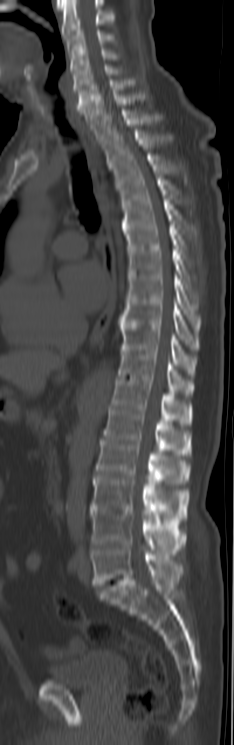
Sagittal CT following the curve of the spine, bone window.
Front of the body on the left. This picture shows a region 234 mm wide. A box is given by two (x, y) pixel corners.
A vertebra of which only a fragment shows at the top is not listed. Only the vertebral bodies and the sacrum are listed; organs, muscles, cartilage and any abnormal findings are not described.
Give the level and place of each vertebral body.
The vertebral bodies shown are:
C2: (62, 0)-(80, 39) (cut by the top edge)
C3: (67, 34)-(84, 51)
C4: (70, 50)-(88, 69)
C5: (74, 69)-(93, 85)
C6: (80, 85)-(98, 101)
C7: (81, 100)-(103, 119)
T1: (94, 118)-(115, 139)
T2: (104, 135)-(127, 159)
T3: (113, 159)-(138, 179)
T4: (119, 180)-(148, 204)
T5: (123, 200)-(153, 229)
T6: (126, 230)-(158, 249)
T7: (129, 250)-(160, 274)
T8: (129, 275)-(162, 299)
T9: (125, 303)-(162, 324)
T10: (123, 325)-(159, 349)
T11: (119, 355)-(155, 379)
T12: (112, 380)-(149, 409)
L1: (104, 415)-(143, 439)
L2: (96, 445)-(138, 474)
L3: (92, 480)-(132, 509)
L4: (91, 515)-(131, 544)
L5: (91, 550)-(130, 584)
Sacrum and coccyx: (101, 575)-(200, 724)